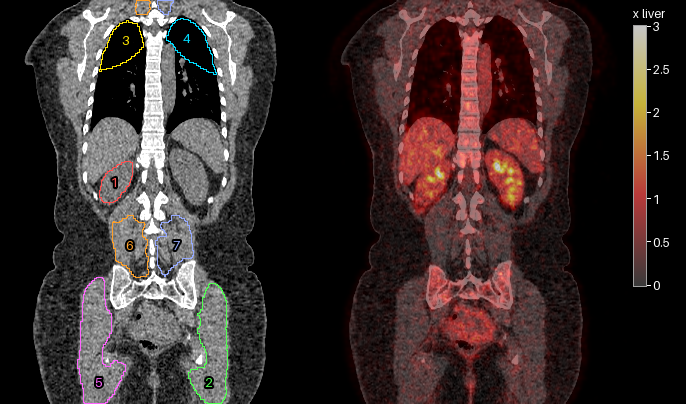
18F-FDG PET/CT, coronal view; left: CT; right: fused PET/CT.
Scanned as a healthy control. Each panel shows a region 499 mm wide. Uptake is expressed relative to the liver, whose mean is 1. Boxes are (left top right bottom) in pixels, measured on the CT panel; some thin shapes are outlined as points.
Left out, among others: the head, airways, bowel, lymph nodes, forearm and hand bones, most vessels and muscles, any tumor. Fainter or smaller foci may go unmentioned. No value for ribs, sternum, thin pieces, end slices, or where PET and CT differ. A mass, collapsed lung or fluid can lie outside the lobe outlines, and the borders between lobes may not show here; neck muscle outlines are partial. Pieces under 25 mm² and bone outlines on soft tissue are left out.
The plane lies in the back part of the trunk.
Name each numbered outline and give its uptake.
1: right kidney, about 1.4 x liver
2: left gluteus maximus, about 0.2 x liver
3: upper lobe of the right lung, about 0.3 x liver
4: upper lobe of the left lung, about 0.3 x liver
5: right gluteus maximus, about 0.2 x liver
6: right paraspinal muscles, about 0.2 x liver
7: left paraspinal muscles, about 0.2 x liver
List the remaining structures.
Left kidney: (169 149 207 205); about 1.4 x liver
Liver: (85 119 137 183); here 1.0 times the whole liver's mean
Lower lobe of the left lung: (166 51 220 132); about 0.3 x liver
Lower lobe of the right lung: (91 48 144 132); about 0.3 x liver
Spleen: (171 120 224 173); about 0.8 x liver
Aorta: (161 45 176 116); about 0.8 x liver
Left gluteus medius: (195 266 209 292); about 0.2 x liver
Left iliac bone: (176 261 195 308); about 0.7 x liver
Left ischium: (195 354 201 363)
Right iliac bone: (110 265 130 308); about 0.8 x liver
Sacrum: (122 272 182 306); about 0.7 x liver
Left scapula: outline 227,12 232,12 234,15 225,26 230,40 229,55 235,66 235,75 232,82 229,71 228,37 221,27 208,21 204,15 205,13 208,18 215,22 221,22 225,19; about 0.4 x liver
Right scapula: outline 107,9 106,17 92,26 84,42 86,56 79,80 77,67 83,59 85,53 83,40 90,28 90,23 83,17 83,12 89,10 94,18 100,18; about 0.4 x liver
Vertebrae (parts of 17 levels): (152 1 156 6) and (148 10 163 17) and (140 18 151 24) and (157 18 167 24) and (146 32 162 46) and (146 45 160 58) and (145 59 159 71) and (145 73 159 85) and (144 86 160 99) and (143 101 162 113) and (143 116 163 131) and (141 133 164 148) and (141 151 163 167) and (141 171 146 182) and (157 171 162 182) and (136 192 149 219) and (154 192 168 219) and (159 209 164 219) and (140 211 143 219) and (144 220 157 233) and (149 240 154 254) and (150 258 153 267); about 0.8 x liver
Right ribs: (130 16 139 21) and (104 25 112 37) and (143 29 146 36) and (96 50 101 59) and (93 67 97 77) and (90 83 93 91) and (88 97 92 104) and (86 110 91 118) and (83 124 87 134) and (82 142 86 153) and (137 157 139 161) and (83 171 86 182) and (93 193 96 198)
Left ribs: (168 18 173 21) and (202 26 209 36) and (162 31 165 37) and (213 48 217 58) and (218 67 221 75) and (218 83 222 90) and (220 97 224 104) and (221 113 225 120) and (222 127 225 137) and (224 149 227 160) and (222 177 225 185) and (208 196 212 202)
Increased uptake in or close to the left kidney lies at (177 161 189 172), (190 177 195 182) and (192 168 196 173); brightest of these: peak above the display maximum of 3 x liver. Increased uptake in or close to the right kidney lies at (112 177 117 181) and (119 168 126 178); brightest of these: peak above the display maximum of 3 x liver.